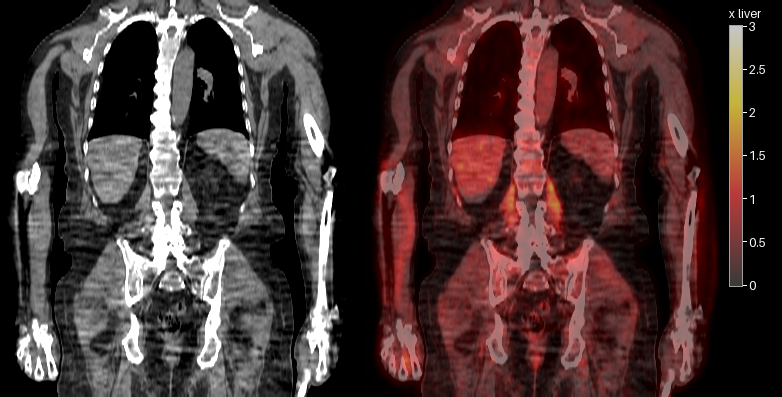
FDG PET/CT, coronal reformat; left: CT; right: fused PET/CT.
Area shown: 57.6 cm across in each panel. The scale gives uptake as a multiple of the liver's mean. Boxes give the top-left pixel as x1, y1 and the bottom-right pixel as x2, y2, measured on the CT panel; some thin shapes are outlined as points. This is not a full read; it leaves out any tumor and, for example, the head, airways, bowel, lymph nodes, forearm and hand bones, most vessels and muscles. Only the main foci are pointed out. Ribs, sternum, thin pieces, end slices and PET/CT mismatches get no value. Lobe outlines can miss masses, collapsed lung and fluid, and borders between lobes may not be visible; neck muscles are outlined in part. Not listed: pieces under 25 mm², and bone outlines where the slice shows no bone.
The plane lies in the back part of the trunk.
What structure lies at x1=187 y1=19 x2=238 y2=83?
Left upper lobe, mean uptake 0.2 times the liver's.
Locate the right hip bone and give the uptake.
At x1=122 y1=313 x2=142 y2=365; mean uptake 0.4 times the liver's.
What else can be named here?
Left scapula: outline 250,6 256,6 256,12 254,15 249,16 246,24 251,31 254,43 262,47 262,52 258,52 257,55 253,55 252,44 248,34 244,33 236,24 232,24 231,21 226,21 220,15 221,13 227,19 240,19 241,16 246,15; mean uptake 0.5 times the liver's
Right deep back muscles: x1=149 y1=0 x2=167 y2=18; mean uptake 0.4 times the liver's
Right gluteus medius: x1=83 y1=241 x2=122 y2=302; mean uptake 0.6 times the liver's
Right scapula: outline 102,9 109,9 110,13 123,13 124,9 126,9 126,15 124,18 120,18 119,21 115,21 104,33 99,34 90,56 90,62 85,62 83,58 84,50 88,50 89,47 93,46 97,34 105,24 101,15; mean uptake 0.6 times the liver's
Left humerus: x1=304 y1=113 x2=323 y2=155; mean uptake 0.3 times the liver's
Left ilium and ischium: x1=197 y1=238 x2=229 y2=368; mean uptake 0.5 times the liver's
Sacrum: x1=177 y1=256 x2=207 y2=296 and x1=138 y1=256 x2=164 y2=296 and x1=159 y1=275 x2=183 y2=290; mean uptake 0.7 times the liver's
Right psoas: x1=138 y1=184 x2=150 y2=218; mean uptake 1.3 times the liver's
Right gluteus maximus: x1=76 y1=294 x2=109 y2=396; mean uptake 0.5 times the liver's
Right lower lobe: x1=89 y1=59 x2=155 y2=137; mean uptake 0.3 times the liver's
Right humerus: x1=30 y1=163 x2=39 y2=187; mean uptake 0.3 times the liver's
Left deep back muscles: x1=177 y1=0 x2=194 y2=15; mean uptake 0.5 times the liver's
Left gluteus maximus: x1=235 y1=356 x2=257 y2=396 and x1=245 y1=303 x2=269 y2=340; mean uptake 0.4 times the liver's
Pulmonary artery: x1=202 y1=72 x2=212 y2=87
Right upper lobe: x1=105 y1=22 x2=156 y2=74; mean uptake 0.3 times the liver's
Liver: x1=88 y1=134 x2=141 y2=205; mean uptake on this slice 1.0 times the whole liver's mean
Spleen: x1=196 y1=128 x2=249 y2=180; mean uptake 0.7 times the liver's
Vertebrae (parts of 16 levels): x1=170 y1=0 x2=175 y2=8 and x1=168 y1=9 x2=176 y2=18 and x1=151 y1=13 x2=191 y2=27 and x1=160 y1=25 x2=180 y2=49 and x1=158 y1=47 x2=177 y2=62 and x1=158 y1=59 x2=172 y2=74 and x1=157 y1=72 x2=170 y2=87 and x1=157 y1=88 x2=169 y2=102 and x1=155 y1=103 x2=169 y2=118 and x1=152 y1=119 x2=174 y2=137 and x1=150 y1=138 x2=178 y2=155 and x1=150 y1=156 x2=181 y2=174 and x1=151 y1=178 x2=180 y2=196 and x1=171 y1=200 x2=181 y2=227 and x1=152 y1=203 x2=164 y2=230 and outline 177,216 182,225 188,225 190,228 190,233 178,234 177,246 174,246 168,237 163,246 161,246 158,233 152,233 151,230 145,233 144,230 141,230 144,225 154,225 156,219 159,219 160,231 162,228 175,228 and x1=151 y1=234 x2=167 y2=258 and x1=170 y1=238 x2=190 y2=258; mean uptake 0.8 times the liver's
Right ilium: x1=117 y1=238 x2=139 y2=305; mean uptake 0.8 times the liver's
Aorta: x1=171 y1=47 x2=194 y2=127; mean uptake 0.8 times the liver's
Right ribs: outline 141,13 150,13 150,21 143,21 143,19 140,18 139,21 132,21 131,24 127,24 123,30 119,30 117,33 119,25 121,25 122,22 125,22 126,19 130,19 131,16 140,16 and x1=156 y1=28 x2=159 y2=33 and x1=104 y1=44 x2=109 y2=55 and x1=98 y1=63 x2=102 y2=74 and x1=94 y1=81 x2=98 y2=93 and x1=91 y1=100 x2=95 y2=108 and x1=89 y1=119 x2=91 y2=127 and x1=84 y1=144 x2=86 y2=155 and x1=85 y1=169 x2=88 y2=180 and x1=93 y1=197 x2=96 y2=205
Left gluteus medius: x1=224 y1=247 x2=265 y2=308; mean uptake 0.6 times the liver's
Left ribs: x1=191 y1=16 x2=202 y2=24 and x1=221 y1=22 x2=232 y2=37 and x1=182 y1=31 x2=185 y2=37 and x1=234 y1=47 x2=239 y2=55 and x1=239 y1=66 x2=242 y2=74 and x1=241 y1=81 x2=244 y2=93 and x1=243 y1=100 x2=246 y2=112 and x1=246 y1=119 x2=250 y2=130 and x1=250 y1=144 x2=253 y2=155 and x1=251 y1=175 x2=254 y2=187 and x1=241 y1=203 x2=243 y2=212
Left psoas: x1=182 y1=184 x2=196 y2=221
Left lower lobe: x1=188 y1=72 x2=248 y2=137; mean uptake 0.4 times the liver's